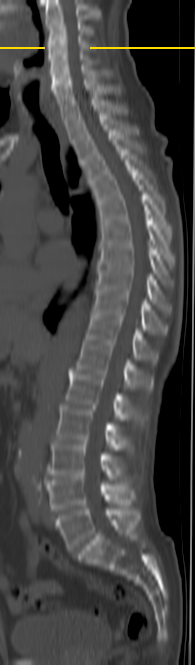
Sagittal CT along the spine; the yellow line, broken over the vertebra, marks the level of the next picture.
Level: C4.
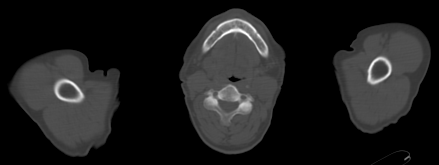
Axial CT, bone window.
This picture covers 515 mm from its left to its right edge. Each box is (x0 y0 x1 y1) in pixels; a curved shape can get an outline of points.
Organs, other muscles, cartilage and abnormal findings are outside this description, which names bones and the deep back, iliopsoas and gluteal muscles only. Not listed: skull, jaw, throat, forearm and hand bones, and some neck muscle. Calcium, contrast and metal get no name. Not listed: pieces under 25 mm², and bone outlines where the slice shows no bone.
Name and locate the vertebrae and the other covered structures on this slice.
The C4 vertebra is at (204 85 252 125). The left humerus is at (367 55 392 85). Right humerus at (53 78 84 103).